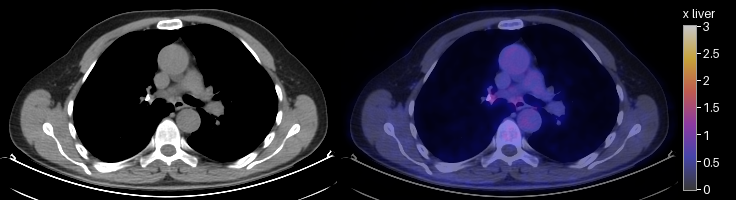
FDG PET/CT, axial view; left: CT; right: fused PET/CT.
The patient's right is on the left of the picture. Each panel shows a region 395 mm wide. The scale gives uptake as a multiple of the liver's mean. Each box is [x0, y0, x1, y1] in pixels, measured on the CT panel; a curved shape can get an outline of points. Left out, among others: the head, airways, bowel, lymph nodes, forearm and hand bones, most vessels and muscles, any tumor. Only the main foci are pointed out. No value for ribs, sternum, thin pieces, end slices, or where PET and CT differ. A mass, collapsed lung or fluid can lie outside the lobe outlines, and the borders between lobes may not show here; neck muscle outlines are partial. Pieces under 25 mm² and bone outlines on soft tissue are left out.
Chest.
Left lower lobe [188, 109, 274, 160]: mean uptake 0.2 times the liver's. Right lower lobe [73, 104, 172, 162]: mean uptake 0.2 times the liver's. Left upper lobe [179, 24, 277, 116]: mean uptake 0.1 times the liver's. Right upper lobe, [73, 29, 177, 108], mean uptake 0.2 times the liver's. The aorta is at [158, 44, 187, 75] and [176, 109, 200, 132], mean uptake 0.7 times the liver's. The pulmonary artery is at outline 190,71 199,74 209,100 223,106 221,112 212,111 206,101 189,90 171,92, mean uptake 0.7 times the liver's. Left deep back muscles [172, 162, 200, 177]: mean uptake 0.3 times the liver's. Right deep back muscles [135, 161, 165, 177]: mean uptake 0.4 times the liver's. Left scapula at outline 295,124 299,126 299,129 284,141 276,153 247,168 252,162 262,160 271,155 281,145 289,130. The right scapula is at outline 45,123 49,123 51,125 54,136 58,141 62,151 70,159 82,163 86,166 90,173 89,177 87,177 86,171 80,165 68,159 61,153 56,141 44,131 43,125. Sternum: [157, 19, 181, 29]. Vertebra at outline 165,121 175,125 179,134 179,148 195,158 195,165 180,158 169,162 156,158 144,166 141,165 140,160 156,149 155,134 159,125. Right ribs: [82, 62, 94, 81] and [68, 101, 72, 114] and [69, 124, 75, 137] and [145, 139, 154, 150] and [76, 145, 86, 158] and [95, 159, 130, 171]. The left ribs are at [242, 41, 259, 62] and [275, 86, 281, 100] and [276, 112, 281, 124] and [264, 133, 273, 147] and [181, 138, 190, 150] and [229, 153, 255, 167].